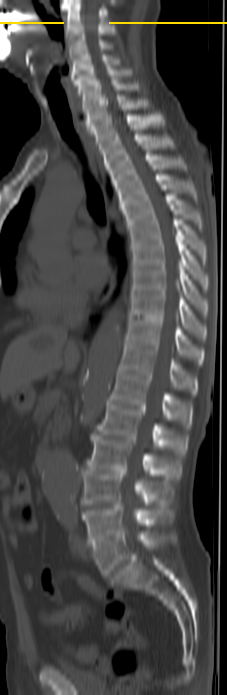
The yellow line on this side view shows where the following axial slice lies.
The line crosses the C2 vertebral body.
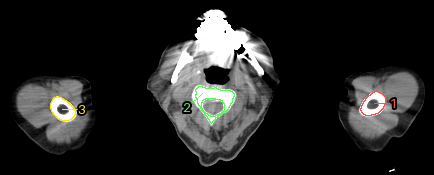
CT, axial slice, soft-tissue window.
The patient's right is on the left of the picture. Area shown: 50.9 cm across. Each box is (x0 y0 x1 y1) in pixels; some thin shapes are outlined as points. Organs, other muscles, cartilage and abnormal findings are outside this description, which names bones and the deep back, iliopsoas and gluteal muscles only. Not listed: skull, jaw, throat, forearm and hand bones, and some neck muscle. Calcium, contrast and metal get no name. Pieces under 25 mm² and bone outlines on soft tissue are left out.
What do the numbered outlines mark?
1: left humerus
2: C2 vertebra
3: right humerus
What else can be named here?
Part of C1: (192 92 196 102)